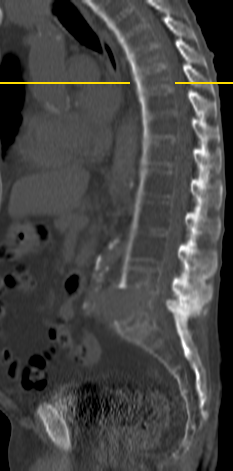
The yellow line on this side view shows where the following axial slice lies.
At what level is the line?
The line crosses the T9 vertebral body.
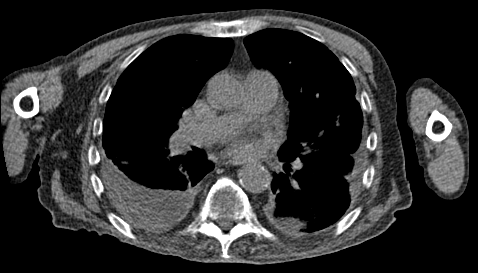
CT, axial slice, soft-tissue window.
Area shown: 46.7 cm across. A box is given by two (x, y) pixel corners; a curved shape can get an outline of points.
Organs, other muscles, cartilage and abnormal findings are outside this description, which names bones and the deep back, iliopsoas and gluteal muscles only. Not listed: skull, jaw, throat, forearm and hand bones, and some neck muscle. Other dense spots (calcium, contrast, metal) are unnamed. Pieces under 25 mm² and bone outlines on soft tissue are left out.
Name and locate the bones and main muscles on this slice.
Labeled structures:
T9: (203, 179)-(248, 218) and outline (248, 228) (250, 230) (248, 232) (237, 236) (230, 242) (225, 253) (227, 256) (224, 256) (223, 247) (217, 237) (203, 232) (211, 230) (220, 231) (221, 234) (230, 234)
Part of T10: (201, 224)-(219, 230) and (232, 224)-(248, 232)
Left rib 4: (303, 30)-(323, 41)
Left rib 5: (343, 59)-(356, 75)
Left rib 6: (361, 93)-(370, 110)
Left rib 7: (368, 133)-(376, 149)
Left rib 8: (363, 167)-(373, 187)
Left rib 9: (335, 208)-(359, 233)
Left rib 10: (254, 221)-(275, 239)
Right rib 4: (121, 48)-(142, 67)
Right rib 5: (100, 87)-(110, 103)
Right rib 6: (94, 119)-(102, 135)
Right rib 7: (89, 147)-(99, 164)
Right rib 8: (92, 174)-(102, 196)
Right rib 9: (109, 214)-(134, 238)
Right rib 10: (180, 225)-(193, 234)
Sternum: (213, 21)-(250, 36)
Left humerus: (426, 110)-(451, 141)
Right humerus: (14, 87)-(38, 117)
Left paraspinal muscles: (232, 241)-(274, 258)
Right paraspinal muscles: (181, 237)-(219, 256)